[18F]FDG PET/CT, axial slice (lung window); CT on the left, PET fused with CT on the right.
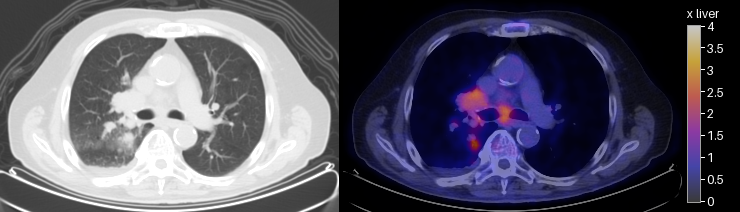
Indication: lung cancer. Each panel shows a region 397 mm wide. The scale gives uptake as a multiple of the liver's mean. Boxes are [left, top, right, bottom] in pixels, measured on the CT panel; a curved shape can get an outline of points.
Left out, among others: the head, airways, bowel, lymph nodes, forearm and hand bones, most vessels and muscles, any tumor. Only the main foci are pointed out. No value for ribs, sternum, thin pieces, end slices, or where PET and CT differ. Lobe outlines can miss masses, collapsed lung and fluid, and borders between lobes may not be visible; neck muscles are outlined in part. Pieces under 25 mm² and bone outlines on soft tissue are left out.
The slice passes through the chest.
[{"structure": "left lower lobe", "location": "[182, 129, 250, 176]", "uptake": "mean uptake 0.3 times the liver's"}, {"structure": "right lower lobe", "location": "outline 146,123 153,126 140,144 138,137 131,133 123,139 125,151 133,154 127,160 126,166 88,167 77,154 76,150 83,148 112,145 125,129 140,127", "uptake": "mean uptake 0.5 times the liver's"}, {"structure": "left upper lobe", "location": "[175, 36, 265, 151]", "uptake": "mean uptake 0.2 times the liver's"}, {"structure": "right upper lobe", "location": "[68, 33, 165, 149]", "uptake": "mean uptake 0.3 times the liver's"}, {"structure": "aorta", "location": "[150, 56, 180, 83] and [174, 124, 196, 147]", "uptake": "mean uptake 0.8 times the liver's"}, {"structure": "pulmonary artery", "location": "[178, 77, 207, 125]", "uptake": "mean uptake 0.8 times the liver's"}, {"structure": "left deep back muscles", "location": "[165, 179, 192, 192]", "uptake": "mean uptake 0.4 times the liver's"}, {"structure": "right deep back muscles", "location": "[131, 177, 156, 192]", "uptake": "mean uptake 0.5 times the liver's"}, {"structure": "left scapula", "location": "outline 287,141 294,141 294,146 279,153 264,167 249,173 249,171 256,166 262,166 270,161 278,148"}, {"structure": "right scapula", "location": "outline 34,135 43,140 71,170 61,166 51,155 43,150 35,141"}, {"structure": "sternum", "location": "[156, 23, 186, 36]"}, {"structure": "vertebrae (parts of two levels)", "location": "[133, 130, 189, 183] and [158, 177, 163, 193]", "uptake": "mean uptake 0.9 times the liver's"}, {"structure": "right ribs", "location": "[84, 36, 104, 54] and [61, 87, 69, 119] and [64, 142, 79, 168] and outline 140,156 145,159 145,163 128,178 126,184 98,185 95,183 99,178 112,178 129,172 139,164"}, {"structure": "left ribs", "location": "[245, 46, 264, 69] and [266, 96, 272, 122] and [250, 143, 263, 165] and outline 176,155 187,168 196,174 208,178 232,177 232,181 225,185 196,182 176,163"}]
A focus of increased uptake lies in the chest, right of the midline, next to the right lower lobe, at [126, 136, 137, 151]; peak uptake 2.7 times the liver's mean. A focus of increased uptake lies in the chest, right of the midline, next to the right upper lobe and the right lower lobe, at [116, 86, 146, 130]; peak uptake 2.6 times the liver's mean. A focus of increased uptake lies in the chest, near the midline, at [153, 102, 172, 124]; peak uptake 2.6 times the liver's mean.